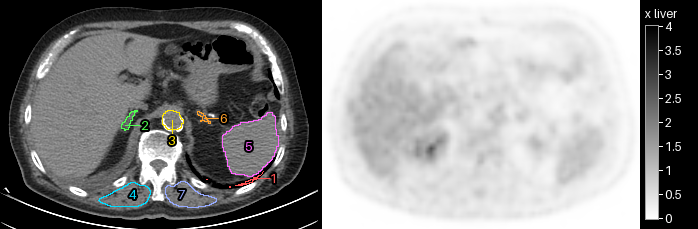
[18F]FDG PET/CT, axial slice; CT on the left, PET in inverted gray scale on the right.
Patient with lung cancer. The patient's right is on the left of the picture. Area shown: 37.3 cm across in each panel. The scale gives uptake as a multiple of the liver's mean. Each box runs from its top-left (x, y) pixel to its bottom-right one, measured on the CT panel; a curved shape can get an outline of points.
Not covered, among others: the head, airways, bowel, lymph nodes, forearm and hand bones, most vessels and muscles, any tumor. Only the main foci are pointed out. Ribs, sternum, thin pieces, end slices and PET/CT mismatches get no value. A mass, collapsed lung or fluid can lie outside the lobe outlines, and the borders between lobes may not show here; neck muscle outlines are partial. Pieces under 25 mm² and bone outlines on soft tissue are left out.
Abdominal level.
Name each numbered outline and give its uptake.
1: left lower lobe
2: right adrenal gland
3: aorta, mean uptake 0.9 times the liver's
4: right deep back muscles, mean uptake 0.5 times the liver's
5: spleen, mean uptake 0.7 times the liver's
6: left adrenal gland
7: left deep back muscles, mean uptake 0.4 times the liver's
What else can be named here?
Liver: (31, 31) to (160, 176); here 1.0 times the whole liver's mean
Pancreas: (157, 67) to (179, 79)
Stomach: (184, 44) to (224, 106); mean uptake 0.5 times the liver's
Inferior vena cava: (130, 101) to (147, 109)
Portal and splenic vein: (118, 75) to (126, 82)
Vertebrae (parts of two levels): (139, 130) to (180, 183) and (146, 171) to (169, 199); mean uptake 0.8 times the liver's
Right ribs: (25, 106) to (29, 123) and (32, 152) to (43, 172) and (114, 177) to (126, 185) and (70, 187) to (86, 196)
Left ribs: (278, 85) to (283, 93) and (281, 116) to (286, 130) and (274, 148) to (283, 165) and (191, 179) to (205, 187) and (236, 183) to (255, 194)
There is also increased uptake at (105, 145) to (112, 154) (peak uptake 2.7 times the liver's mean).